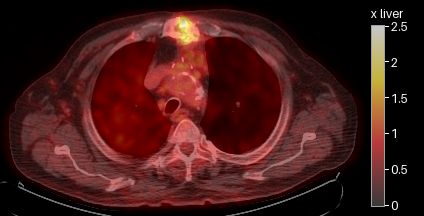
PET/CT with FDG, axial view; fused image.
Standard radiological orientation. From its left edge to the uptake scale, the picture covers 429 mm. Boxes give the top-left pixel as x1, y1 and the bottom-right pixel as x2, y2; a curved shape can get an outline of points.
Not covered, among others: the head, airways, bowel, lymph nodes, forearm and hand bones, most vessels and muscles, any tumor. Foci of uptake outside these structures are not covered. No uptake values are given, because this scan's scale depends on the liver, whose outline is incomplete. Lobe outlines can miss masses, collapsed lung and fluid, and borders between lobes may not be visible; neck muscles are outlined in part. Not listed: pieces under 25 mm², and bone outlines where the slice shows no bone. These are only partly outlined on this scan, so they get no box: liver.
Thoracic level.
| Structure | Location |
|---|---|
| left upper lobe | x1=201 y1=38 x2=278 y2=151 |
| right upper lobe | x1=92 y1=43 x2=169 y2=156 |
| aorta | x1=169 y1=73 x2=194 y2=100 |
| left deep back muscles | x1=192 y1=160 x2=218 y2=178 |
| right deep back muscles | x1=157 y1=161 x2=184 y2=182 |
| left scapula | outline 305,133 313,133 315,136 312,139 306,140 302,144 301,152 298,155 281,164 270,167 264,172 263,178 253,178 245,175 247,172 258,172 264,170 273,164 295,155 300,149 302,138 |
| right scapula | outline 63,145 68,147 71,157 82,170 101,174 110,179 131,178 134,180 133,184 128,183 107,189 109,182 105,178 84,173 76,168 67,154 55,152 56,146 |
| sternum | x1=162 y1=20 x2=198 y2=43 |
| vertebrae (parts of two levels) | x1=172 y1=120 x2=199 y2=142 and outline 195,140 202,150 212,155 214,162 201,157 190,160 178,157 164,166 160,165 162,159 170,155 176,145 182,154 189,157 194,150 and x1=184 y1=159 x2=190 y2=180 |
| right ribs | x1=110 y1=46 x2=119 y2=54 and outline 88,115 99,139 120,160 112,159 95,145 86,124 and x1=145 y1=139 x2=172 y2=166 |
| left ribs | x1=259 y1=51 x2=278 y2=69 and outline 282,107 288,110 288,114 281,134 274,145 254,161 241,164 224,160 201,143 203,136 223,153 233,156 252,153 274,132 |